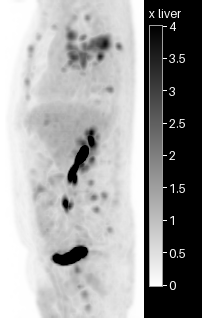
FDG PET maximum intensity projection (MIP), seen from the left side, shoulders to thighs, in inverted gray scale.
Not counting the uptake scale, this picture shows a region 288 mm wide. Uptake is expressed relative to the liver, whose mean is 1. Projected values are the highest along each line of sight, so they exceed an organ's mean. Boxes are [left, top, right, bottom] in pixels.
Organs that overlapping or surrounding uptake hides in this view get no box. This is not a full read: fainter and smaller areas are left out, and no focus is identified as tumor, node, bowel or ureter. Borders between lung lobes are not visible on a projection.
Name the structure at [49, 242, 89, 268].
Urinary bladder, peak above 4 times the liver's mean, the top of the scale.
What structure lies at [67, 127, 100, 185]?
Kidney region, peak above 4 times the liver's mean, the top of the scale.
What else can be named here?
Liver: [21, 100, 109, 180]; projected value about 1.1 x the liver's mean
An area of increased uptake lies at the level of the chest, covering [63, 24, 112, 70]; peak uptake 3.8 times the liver's mean.
Further increased uptake at [60, 194, 68, 213] and [68, 202, 73, 210] (brightest of these: peak above 4 times the liver's mean, the top of the scale) lies outside the named organs, though on this projection it may overlap them. There is also increased uptake at [66, 165, 73, 183] on this projection (peak above 4 times the liver's mean, the top of the scale).